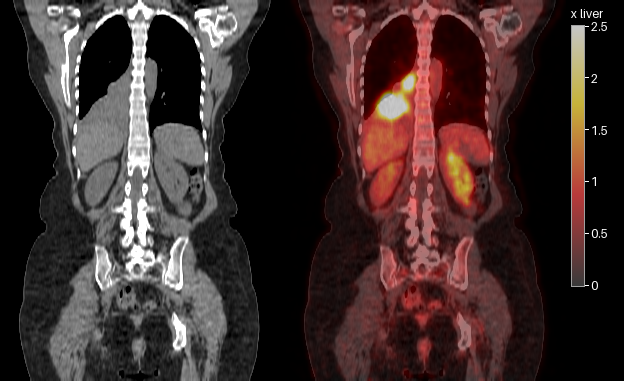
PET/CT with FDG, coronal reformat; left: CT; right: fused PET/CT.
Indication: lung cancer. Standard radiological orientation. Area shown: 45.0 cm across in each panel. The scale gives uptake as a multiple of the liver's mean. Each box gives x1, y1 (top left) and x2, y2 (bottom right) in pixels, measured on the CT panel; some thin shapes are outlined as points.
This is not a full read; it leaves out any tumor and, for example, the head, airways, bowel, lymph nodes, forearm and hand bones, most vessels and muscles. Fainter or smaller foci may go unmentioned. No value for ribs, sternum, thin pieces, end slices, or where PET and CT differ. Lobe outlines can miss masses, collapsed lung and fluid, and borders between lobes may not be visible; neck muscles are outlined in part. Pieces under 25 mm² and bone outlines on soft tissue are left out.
The plane lies in the back part of the trunk.
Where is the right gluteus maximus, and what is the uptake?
At x1=53 y1=262 x2=97 y2=380; mean uptake 0.2 times the liver's.
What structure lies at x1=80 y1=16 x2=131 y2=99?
Right upper lobe, mean uptake 0.3 times the liver's.
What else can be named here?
Left gluteus maximus: x1=192 y1=272 x2=225 y2=377; mean uptake 0.2 times the liver's
Right kidney: x1=84 y1=162 x2=117 y2=205; mean uptake 1.1 times the liver's
Right gluteus medius: x1=91 y1=256 x2=94 y2=264
Left humerus: x1=214 y1=12 x2=236 y2=36; mean uptake 0.1 times the liver's
Right scapula: outline 64,25 67,28 74,28 77,25 77,33 71,37 67,47 69,105 64,99 61,83 61,69 66,58 64,31 62,30 and x1=48 y1=6 x2=60 y2=15; mean uptake 0.4 times the liver's
Aorta: x1=145 y1=59 x2=157 y2=102; mean uptake 0.8 times the liver's
Spleen: x1=154 y1=125 x2=203 y2=165; mean uptake 0.8 times the liver's
Left lower lobe: x1=147 y1=41 x2=201 y2=130; mean uptake 0.3 times the liver's
Left ilium: x1=165 y1=237 x2=188 y2=289; mean uptake 0.6 times the liver's
Left gluteus medius: x1=183 y1=247 x2=197 y2=293; mean uptake 0.2 times the liver's
Right psoas: x1=119 y1=172 x2=123 y2=186 and x1=123 y1=162 x2=124 y2=168
Liver: x1=77 y1=122 x2=123 y2=171; here 1.1 times the whole liver's mean
Left kidney: x1=154 y1=153 x2=187 y2=202; mean uptake 1.3 times the liver's
Left upper lobe: x1=149 y1=16 x2=200 y2=68; mean uptake 0.2 times the liver's
Left ribs: x1=158 y1=9 x2=169 y2=15 and x1=172 y1=16 x2=187 y2=30 and x1=195 y1=37 x2=199 y2=46 and x1=201 y1=53 x2=203 y2=61 and x1=201 y1=69 x2=205 y2=74 and x1=201 y1=81 x2=204 y2=90 and x1=200 y1=97 x2=202 y2=105 and x1=200 y1=112 x2=202 y2=121 and x1=203 y1=131 x2=205 y2=140 and x1=205 y1=153 x2=207 y2=161
Left deep back muscles: x1=144 y1=0 x2=156 y2=5
Right lower lobe: x1=101 y1=75 x2=117 y2=90
Right deep back muscles: x1=97 y1=225 x2=124 y2=255 and x1=118 y1=0 x2=133 y2=8
Right ribs: outline 116,9 118,9 118,15 112,15 111,18 107,18 106,21 103,21 102,24 99,25 99,27 96,27 97,22 100,22 101,19 104,18 104,16 107,16 108,12 115,12 and x1=81 y1=41 x2=85 y2=49 and x1=77 y1=56 x2=79 y2=61 and x1=75 y1=66 x2=77 y2=74 and x1=75 y1=78 x2=78 y2=86 and x1=75 y1=91 x2=77 y2=99 and x1=76 y1=106 x2=77 y2=115 and x1=73 y1=125 x2=76 y2=133 and x1=72 y1=147 x2=74 y2=155 and x1=78 y1=169 x2=79 y2=177
Sacrum: x1=109 y1=256 x2=165 y2=286; mean uptake 0.6 times the liver's
Left clavicle: x1=195 y1=9 x2=213 y2=18
Right clavicle: x1=61 y1=6 x2=79 y2=18
Left scapula: x1=199 y1=16 x2=223 y2=46 and x1=218 y1=6 x2=227 y2=15; mean uptake 0.4 times the liver's
Left ischium: x1=172 y1=312 x2=186 y2=349; mean uptake 0.3 times the liver's
Left psoas: x1=150 y1=172 x2=158 y2=199
Right ilium: x1=95 y1=247 x2=110 y2=289; mean uptake 0.5 times the liver's
Vertebrae (parts of 18 levels): x1=138 y1=0 x2=140 y2=5 and x1=132 y1=3 x2=149 y2=11 and x1=121 y1=6 x2=134 y2=18 and x1=144 y1=9 x2=158 y2=18 and x1=141 y1=22 x2=144 y2=24 and x1=132 y1=25 x2=146 y2=36 and x1=133 y1=37 x2=145 y2=49 and x1=133 y1=50 x2=145 y2=61 and x1=133 y1=62 x2=143 y2=74 and x1=132 y1=72 x2=142 y2=86 and x1=130 y1=87 x2=143 y2=96 and x1=130 y1=97 x2=145 y2=111 and x1=130 y1=112 x2=146 y2=127 and x1=129 y1=128 x2=148 y2=143 and x1=128 y1=144 x2=149 y2=161 and x1=127 y1=162 x2=148 y2=177 and x1=124 y1=181 x2=129 y2=193 and x1=143 y1=184 x2=147 y2=193 and x1=111 y1=200 x2=131 y2=224 and x1=138 y1=200 x2=154 y2=221 and x1=138 y1=215 x2=153 y2=246 and x1=120 y1=219 x2=133 y2=246 and x1=148 y1=237 x2=153 y2=246 and x1=128 y1=244 x2=150 y2=258; mean uptake 0.8 times the liver's
Right middle lobe: x1=80 y1=94 x2=95 y2=124 and x1=124 y1=97 x2=126 y2=102
On PET there is increased uptake at x1=164 y1=156 x2=167 y2=161, in or next to the left kidney (peak uptake 2.2 times the liver's mean).
An area of increased uptake lies in the chest, right of the midline, next to the right lower lobe and the right middle lobe, covering x1=91 y1=72 x2=131 y2=118; peak above 2.5 times the liver's mean, the top of the scale.